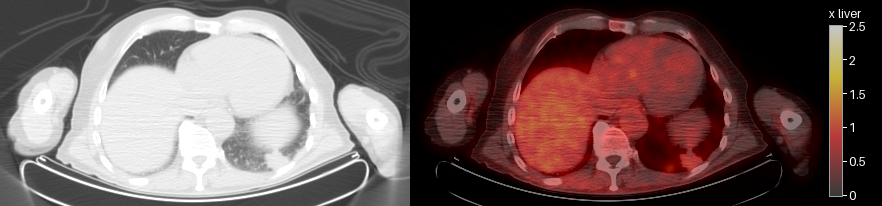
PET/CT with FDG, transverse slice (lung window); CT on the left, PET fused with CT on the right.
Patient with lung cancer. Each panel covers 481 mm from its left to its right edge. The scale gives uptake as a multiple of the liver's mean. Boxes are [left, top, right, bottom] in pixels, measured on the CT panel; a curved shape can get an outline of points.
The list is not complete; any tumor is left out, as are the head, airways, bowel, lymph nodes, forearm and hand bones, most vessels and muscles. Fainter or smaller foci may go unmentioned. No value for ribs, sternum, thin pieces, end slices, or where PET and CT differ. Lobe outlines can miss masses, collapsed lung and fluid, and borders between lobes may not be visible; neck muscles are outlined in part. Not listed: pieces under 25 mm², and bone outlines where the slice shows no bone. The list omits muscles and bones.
Lower chest and upper abdomen.
Outlined structures:
- Liver: [102, 69, 182, 169]; mean uptake on this slice 1.0 times the whole liver's mean
- Left lower lobe: [222, 109, 310, 172]; mean uptake 0.5 times the liver's
- Right lower lobe: [145, 139, 178, 173]
- Right middle lobe: outline 163,29 205,32 210,35 186,46 179,55 173,72 157,65 137,65 120,74 108,86 113,70 126,50 145,34; mean uptake 0.3 times the liver's
- Left upper lobe: [281, 75, 310, 109] and [291, 64, 296, 73]
- Spleen: [268, 123, 287, 141]
- Myocardium: outline 263,45 272,46 284,55 288,64 287,83 272,104 259,111 243,113 230,103 225,91 226,85 239,61 247,53
- Right atrium: [176, 61, 214, 95]; mean uptake 0.8 times the liver's
- Left ventricle: [236, 51, 282, 102]; mean uptake 0.7 times the liver's
- Right ventricle: [193, 37, 262, 91]; mean uptake 0.8 times the liver's
- Aorta: [206, 109, 233, 137]; mean uptake 0.8 times the liver's
- Inferior vena cava: [181, 99, 188, 105]